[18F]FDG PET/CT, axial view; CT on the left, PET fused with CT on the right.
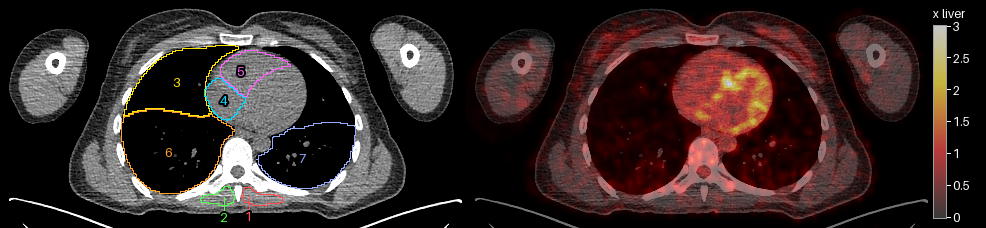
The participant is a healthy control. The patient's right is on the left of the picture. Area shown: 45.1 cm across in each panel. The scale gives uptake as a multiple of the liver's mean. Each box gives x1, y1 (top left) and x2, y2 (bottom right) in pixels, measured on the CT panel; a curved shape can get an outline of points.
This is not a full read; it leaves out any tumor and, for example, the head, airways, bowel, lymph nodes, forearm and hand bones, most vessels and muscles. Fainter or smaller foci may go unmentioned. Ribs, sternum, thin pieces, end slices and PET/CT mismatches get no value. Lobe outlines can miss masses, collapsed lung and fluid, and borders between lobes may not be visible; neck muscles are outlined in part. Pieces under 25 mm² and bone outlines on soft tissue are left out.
The slice passes through the chest.
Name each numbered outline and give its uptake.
1: left deep back muscles, mean uptake 0.3 times the liver's
2: right deep back muscles, mean uptake 0.3 times the liver's
3: right middle lobe, mean uptake 0.2 times the liver's
4: right atrium, mean uptake 0.9 times the liver's
5: right ventricle, mean uptake 0.9 times the liver's
6: right lower lobe, mean uptake 0.3 times the liver's
7: left lower lobe, mean uptake 0.3 times the liver's
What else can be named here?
Left upper lobe: outline 273,46 291,46 317,60 340,86 354,116 354,124 321,121 295,127 308,102 307,79 291,58 268,49; mean uptake 0.2 times the liver's
Myocardium: outline 283,67 294,67 302,75 307,84 307,102 293,125 272,131 269,124 287,120 300,102 297,78 293,74 283,74 255,93 250,102 246,97 264,75; peak above 3 times the liver's mean, the top of the scale
Left atrium: x1=238 y1=104 x2=268 y2=125; mean uptake 1.0 times the liver's
Left ventricle: x1=251 y1=74 x2=299 y2=123; mean uptake 1.2 times the liver's
Aorta: x1=253 y1=136 x2=271 y2=151; mean uptake 0.8 times the liver's
Left humerus: x1=400 y1=43 x2=419 y2=67; mean uptake 0.2 times the liver's
Right humerus: x1=45 y1=52 x2=65 y2=74; mean uptake 0.3 times the liver's
Sternum: x1=219 y1=33 x2=254 y2=44
Vertebrae (parts of two levels): x1=211 y1=138 x2=265 y2=193 and x1=235 y1=186 x2=240 y2=199; mean uptake 0.8 times the liver's
Right ribs: x1=140 y1=54 x2=160 y2=74 and x1=123 y1=89 x2=131 y2=103 and x1=114 y1=117 x2=120 y2=133 and x1=117 y1=144 x2=123 y2=165 and outline 220,165 222,168 220,174 209,184 207,190 187,198 175,198 204,183 and x1=132 y1=178 x2=151 y2=197
Left ribs: x1=312 y1=55 x2=331 y2=71 and x1=343 y1=89 x2=350 y2=103 and x1=355 y1=115 x2=360 y2=129 and x1=352 y1=141 x2=359 y2=162 and outline 253,164 268,179 292,189 305,191 305,193 291,194 268,188 252,169 and x1=326 y1=172 x2=344 y2=191